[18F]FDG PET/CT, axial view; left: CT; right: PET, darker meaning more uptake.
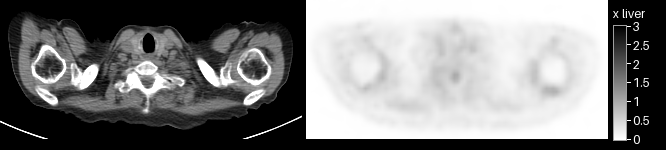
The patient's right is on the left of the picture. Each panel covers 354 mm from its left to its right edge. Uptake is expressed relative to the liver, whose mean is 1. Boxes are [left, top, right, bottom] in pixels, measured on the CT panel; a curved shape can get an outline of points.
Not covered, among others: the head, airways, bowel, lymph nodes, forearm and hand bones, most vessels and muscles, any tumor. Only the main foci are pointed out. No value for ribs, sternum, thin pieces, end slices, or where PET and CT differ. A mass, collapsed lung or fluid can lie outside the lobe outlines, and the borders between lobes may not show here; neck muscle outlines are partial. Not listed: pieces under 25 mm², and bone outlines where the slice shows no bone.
Level of the thoracic inlet.
[{"structure": "left lobe of the thyroid", "location": "[158, 39, 165, 55]"}, {"structure": "right lobe of the thyroid", "location": "[132, 39, 139, 53]"}, {"structure": "left paraspinal muscles", "location": "[153, 91, 173, 108]", "uptake": "about 0.5 x liver"}, {"structure": "right paraspinal muscles", "location": "[121, 90, 142, 106]", "uptake": "about 0.5 x liver"}, {"structure": "left clavicle", "location": "[200, 62, 222, 87]"}, {"structure": "right clavicle", "location": "[75, 66, 96, 89]"}, {"structure": "left humerus", "location": "[237, 48, 269, 85]", "uptake": "about 0.2 x liver"}, {"structure": "right humerus", "location": "[32, 44, 66, 83]", "uptake": "about 0.3 x liver"}, {"structure": "left scapula", "location": "[220, 66, 237, 86] and [245, 88, 263, 103]"}, {"structure": "right scapula", "location": "[37, 85, 56, 103] and [70, 65, 81, 86]"}, {"structure": "vertebrae (parts of two levels)", "location": "[124, 62, 157, 79] and [119, 76, 174, 95]"}, {"structure": "left rib", "location": "[167, 75, 183, 85]"}]